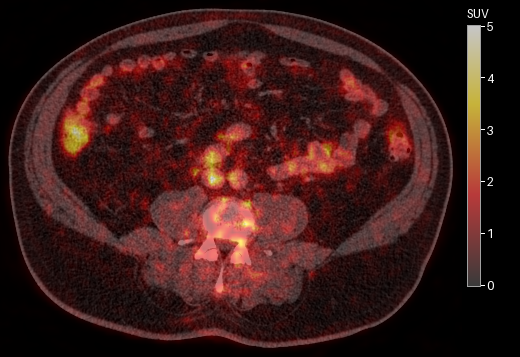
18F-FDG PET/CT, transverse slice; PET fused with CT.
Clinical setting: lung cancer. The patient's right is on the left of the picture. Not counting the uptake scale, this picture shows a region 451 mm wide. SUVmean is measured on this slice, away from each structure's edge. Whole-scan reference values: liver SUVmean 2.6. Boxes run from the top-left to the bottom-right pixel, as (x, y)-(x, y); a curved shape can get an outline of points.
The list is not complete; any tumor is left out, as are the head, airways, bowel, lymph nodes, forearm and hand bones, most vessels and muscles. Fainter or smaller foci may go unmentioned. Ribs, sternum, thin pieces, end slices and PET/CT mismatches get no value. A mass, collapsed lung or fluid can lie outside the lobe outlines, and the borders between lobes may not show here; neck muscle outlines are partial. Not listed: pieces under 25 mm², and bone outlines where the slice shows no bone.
The slice passes through the abdomen.
The aorta is at (227, 170)-(246, 189), SUVmean about 2.1, below the liver. Inferior vena cava, (201, 168)-(223, 187), SUVmean about 3.3, above the liver. The left deep back muscles are at (229, 256)-(297, 307), SUVmean about 1.0. Right deep back muscles (146, 248)-(214, 301): SUVmean about 0.8. Left psoas (253, 196)-(305, 244): SUVmean about 1.0. Right psoas (153, 188)-(203, 235): SUVmean about 0.9. Vertebrae (parts of two levels): (195, 202)-(254, 264) and (178, 239)-(192, 244) and (203, 250)-(216, 259) and (232, 253)-(243, 263) and (217, 274)-(222, 290).
There is also increased uptake at (72, 127)-(80, 138) (peak SUV 4.8 in this picture), outside the named organs.